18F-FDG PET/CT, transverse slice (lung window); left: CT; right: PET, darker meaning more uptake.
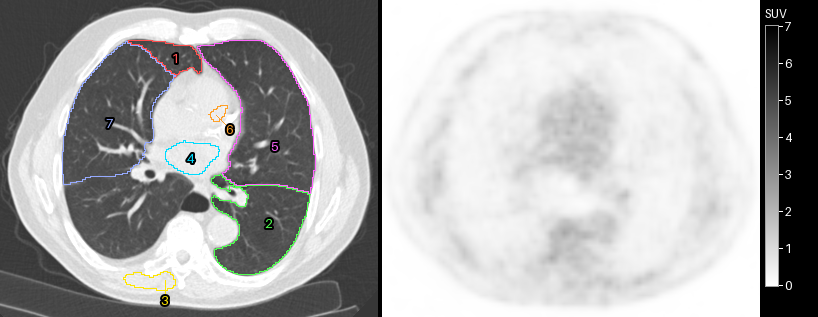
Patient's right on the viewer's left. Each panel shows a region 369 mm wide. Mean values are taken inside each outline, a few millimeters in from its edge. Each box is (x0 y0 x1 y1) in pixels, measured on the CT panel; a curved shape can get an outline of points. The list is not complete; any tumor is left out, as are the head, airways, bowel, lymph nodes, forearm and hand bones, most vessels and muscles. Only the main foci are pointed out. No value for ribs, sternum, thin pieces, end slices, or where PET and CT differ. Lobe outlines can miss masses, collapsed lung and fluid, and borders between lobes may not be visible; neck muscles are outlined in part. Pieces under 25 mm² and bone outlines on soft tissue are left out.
Chest.
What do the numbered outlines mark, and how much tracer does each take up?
1: right upper lobe, SUVmean 0.3
2: left lower lobe, SUVmean 0.4
3: right deep back muscles, SUVmean 0.8
4: left atrium, SUVmean 1.6
5: left upper lobe, SUVmean 0.4
6: pulmonary artery
7: right middle lobe, SUVmean 0.4
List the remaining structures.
Right lower lobe: (63 172 209 259); SUVmean 0.4
Right atrium: (151 89 173 128); SUVmean 1.2
Right ventricular outflow tract at its junction with the pulmonary artery: (193 75 227 113); SUVmean 1.1
Aorta: (206 214 236 245) and (171 106 201 136); SUVmean 1.5
Left deep back muscles: (186 275 225 296); SUVmean 1.1
Left scapula: outline 337,189 340,192 337,208 324,226 316,232 316,225 323,217
Right scapula: (35 176 52 212)
Sternum: (181 27 210 43)
Vertebrae (parts of three levels): (145 217 212 279) and (173 268 190 281) and (179 282 184 288); SUVmean 1.6
Right ribs: (79 43 110 81) and (59 106 68 136) and (54 155 61 196) and outline 66,223 103,263 113,266 116,270 89,264 69,238 and (155 243 165 257)
Left ribs: (291 65 313 102) and (314 128 321 159) and (307 183 318 230) and outline 206,245 218,265 239,277 258,277 279,270 270,281 261,285 220,282 201,258